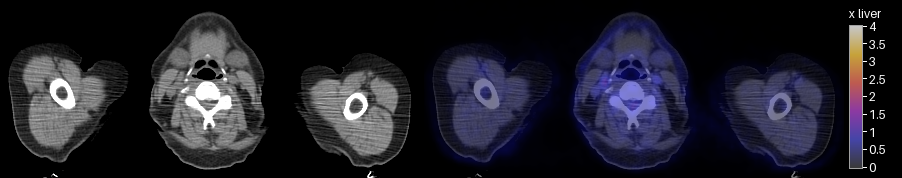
18F-FDG PET/CT, transverse slice; CT on the left, PET fused with CT on the right.
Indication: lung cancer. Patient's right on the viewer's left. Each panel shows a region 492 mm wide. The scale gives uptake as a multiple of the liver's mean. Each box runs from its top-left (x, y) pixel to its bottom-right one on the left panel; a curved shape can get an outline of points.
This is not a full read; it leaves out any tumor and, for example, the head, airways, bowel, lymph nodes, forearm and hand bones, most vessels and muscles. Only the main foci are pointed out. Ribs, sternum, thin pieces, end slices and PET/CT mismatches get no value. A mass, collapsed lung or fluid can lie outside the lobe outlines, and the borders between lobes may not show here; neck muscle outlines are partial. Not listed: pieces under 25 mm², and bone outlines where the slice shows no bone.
Level of the middle cervical spine.
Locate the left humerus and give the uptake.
At (344, 93) to (367, 119); mean uptake 0.3 times the liver's.
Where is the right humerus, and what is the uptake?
At (50, 78) to (74, 108); mean uptake 0.4 times the liver's.
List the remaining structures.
Cervical vertebrae (parts of two levels): (196, 82) to (216, 98) and (182, 88) to (187, 92) and outline (216, 92) (220, 98) (224, 96) (230, 98) (230, 107) (217, 110) (211, 116) (213, 126) (208, 122) (204, 128) (203, 114) (199, 109) (189, 105) (186, 99) (194, 98) (201, 108) (208, 112) (219, 101) (218, 98) (212, 98) and (196, 92) to (202, 98)